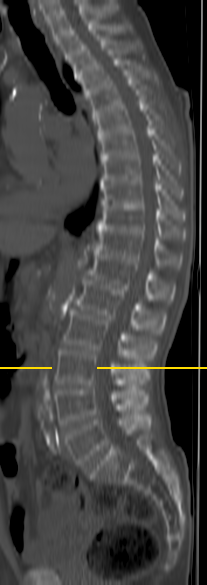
Sagittal CT along the spine; the yellow line, broken over the vertebra, marks the level of the next picture.
The line runs through the body of L3.
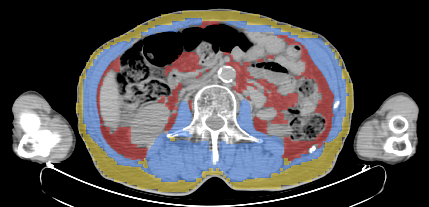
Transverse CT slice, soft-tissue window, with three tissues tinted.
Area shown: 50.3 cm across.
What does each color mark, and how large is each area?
Red: visceral fat, 74 cm²
Blue: skeletal muscle, 147 cm²
Yellow: subcutaneous fat, 87 cm²